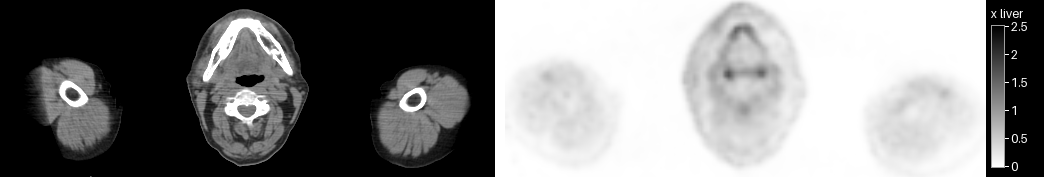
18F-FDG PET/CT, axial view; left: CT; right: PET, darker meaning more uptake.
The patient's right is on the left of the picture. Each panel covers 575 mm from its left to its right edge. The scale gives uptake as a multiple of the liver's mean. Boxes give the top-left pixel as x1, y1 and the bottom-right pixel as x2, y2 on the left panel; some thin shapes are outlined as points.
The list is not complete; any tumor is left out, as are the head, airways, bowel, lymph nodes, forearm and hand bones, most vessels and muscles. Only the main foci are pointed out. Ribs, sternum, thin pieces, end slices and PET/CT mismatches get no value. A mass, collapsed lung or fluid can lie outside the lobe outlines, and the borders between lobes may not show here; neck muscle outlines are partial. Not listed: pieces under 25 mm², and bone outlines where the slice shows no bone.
Level of the upper cervical spine.
| Structure | Location | Uptake |
|---|---|---|
| left humerus | x1=400 y1=88 x2=426 y2=111 | mean uptake 0.4 times the liver's |
| right humerus | x1=59 y1=81 x2=87 y2=106 | mean uptake 0.3 times the liver's |
| cervical vertebra | x1=223 y1=90 x2=269 y2=126 | mean uptake 0.6 times the liver's |
A focus of increased uptake lies at the level of the upper neck, right of the midline, in front of the spine, at x1=230 y1=70 x2=236 y2=77; peak uptake 1.7 times the liver's mean. A focus of increased uptake lies at the level of the upper neck, over 4 cm in front of the spine, near the midline, at x1=239 y1=28 x2=245 y2=33; peak uptake 1.5 times the liver's mean. A focus of increased uptake lies at the level of the upper neck, left of the midline, in front of the spine, at x1=263 y1=71 x2=268 y2=75; peak uptake 1.5 times the liver's mean.